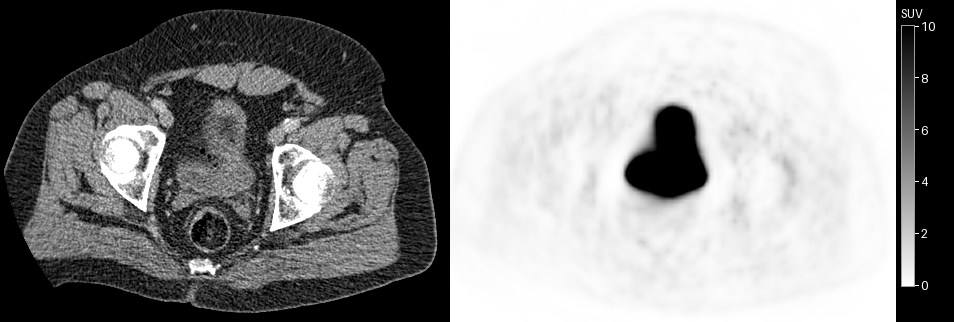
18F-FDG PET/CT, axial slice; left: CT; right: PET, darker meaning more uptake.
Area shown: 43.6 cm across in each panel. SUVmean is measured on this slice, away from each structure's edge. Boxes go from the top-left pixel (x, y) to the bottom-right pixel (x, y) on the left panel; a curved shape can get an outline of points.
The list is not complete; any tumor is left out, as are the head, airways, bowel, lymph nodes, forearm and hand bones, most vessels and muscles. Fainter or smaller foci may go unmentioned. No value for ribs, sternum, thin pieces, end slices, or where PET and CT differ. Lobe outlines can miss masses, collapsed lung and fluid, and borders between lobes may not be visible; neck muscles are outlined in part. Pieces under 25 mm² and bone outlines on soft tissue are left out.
Pelvic level.
| Structure | Location | Uptake |
|---|---|---|
| urinary bladder | outline (223, 100) (230, 100) (242, 112) (243, 137) (239, 150) (252, 171) (253, 179) (241, 189) (215, 193) (198, 191) (179, 181) (179, 165) (197, 162) (216, 174) (224, 166) (225, 154) (230, 150) (225, 145) (238, 143) (235, 119) (226, 115) (216, 120) (212, 113) (214, 103) | peak over SUV 10, where the scale ends |
| left external iliac or femoral artery | (283, 118) to (300, 131) | - |
| right external iliac or femoral artery | (151, 99) to (165, 111) | - |
| left external iliac or femoral vein | (269, 126) to (285, 143) | - |
| right external iliac or femoral vein | (160, 109) to (173, 126) | - |
| left gluteus maximus | (224, 220) to (396, 286) | SUVmean about 0.5 |
| right gluteus maximus | (32, 193) to (176, 279) | SUVmean about 0.5 |
| left gluteus medius | (335, 169) to (391, 231) | SUVmean about 0.7 |
| right gluteus medius | (46, 123) to (83, 203) | SUVmean about 0.8 |
| left gluteus minimus | outline (355, 153) (364, 159) (359, 189) (342, 211) (323, 222) (321, 216) (348, 183) | SUVmean about 0.9 |
| right gluteus minimus | (77, 139) to (110, 192) | SUVmean about 0.8 |
| left iliopsoas | (294, 118) to (359, 149) | SUVmean about 0.9 |
| right iliopsoas | (106, 92) to (153, 123) | SUVmean about 0.8 |
| left ilium and acetabulum | (271, 144) to (323, 231) | SUVmean about 0.9 |
| right ilium and acetabulum | (103, 124) to (165, 211) | SUVmean about 0.7 |
| coccyx or lowest sacrum | (189, 260) to (216, 272) | - |
| left femur | (293, 162) to (333, 203) | SUVmean about 0.3 |
| right femur | (106, 140) to (137, 171) | SUVmean about 0.3 |